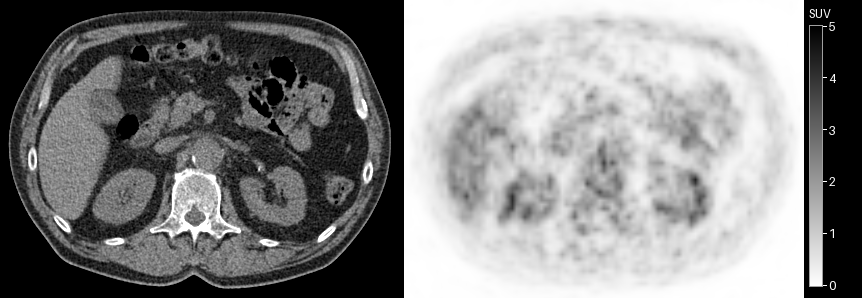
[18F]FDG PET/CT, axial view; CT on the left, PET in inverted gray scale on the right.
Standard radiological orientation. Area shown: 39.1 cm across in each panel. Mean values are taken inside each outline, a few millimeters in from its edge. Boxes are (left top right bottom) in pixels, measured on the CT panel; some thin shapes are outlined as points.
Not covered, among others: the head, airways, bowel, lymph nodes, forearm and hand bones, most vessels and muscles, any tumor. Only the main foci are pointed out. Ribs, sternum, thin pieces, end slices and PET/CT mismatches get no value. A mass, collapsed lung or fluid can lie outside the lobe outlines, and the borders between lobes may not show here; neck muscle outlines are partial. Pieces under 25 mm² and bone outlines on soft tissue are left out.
Abdomen.
The gallbladder is at (89 89 121 122), SUVmean about 1.2. Left kidney, (240 166 305 225), SUVmean about 2.3. The right kidney is at (92 168 155 224), SUVmean about 2.2. Liver, (39 57 121 219), SUVmean about 1.7. The pancreas is at (160 92 195 128), SUVmean about 1.4. Aorta (192 137 222 168): SUVmean about 2.0. The inferior vena cava is at (154 137 178 153), SUVmean about 1.5. Left deep back muscles, (200 236 282 273), SUVmean about 0.7. The right deep back muscles are at (112 237 188 271), SUVmean about 0.8. The left psoas is at (226 197 231 213). The right psoas is at (160 199 165 211). Vertebra (150 170 240 239): SUVmean about 1.9. Right ribs at (29 148 36 168) and (54 215 68 231) and (105 239 122 244). The left ribs are at (357 99 365 118) and (363 162 372 182) and (319 226 335 241) and (262 239 278 245).